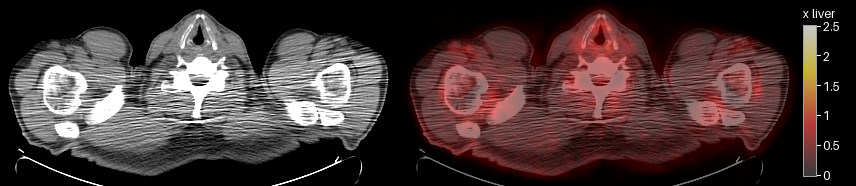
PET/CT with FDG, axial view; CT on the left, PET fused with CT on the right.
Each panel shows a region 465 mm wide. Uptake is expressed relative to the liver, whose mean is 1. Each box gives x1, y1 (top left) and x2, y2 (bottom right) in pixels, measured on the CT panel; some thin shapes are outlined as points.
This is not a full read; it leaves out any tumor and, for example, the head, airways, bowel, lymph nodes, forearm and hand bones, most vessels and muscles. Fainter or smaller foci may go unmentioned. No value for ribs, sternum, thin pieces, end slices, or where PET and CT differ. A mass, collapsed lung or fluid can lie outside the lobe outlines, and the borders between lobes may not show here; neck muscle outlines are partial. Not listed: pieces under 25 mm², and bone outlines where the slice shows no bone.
The slice passes through the lower neck.
Outlined structures:
- Left deep back muscles (part): x1=204 y1=97 x2=224 y2=122; mean uptake 0.6 times the liver's
- Right deep back muscles (part): x1=167 y1=94 x2=189 y2=123; mean uptake 0.4 times the liver's
- Left clavicle: x1=287 y1=102 x2=317 y2=123; mean uptake 0.5 times the liver's
- Right clavicle: x1=82 y1=87 x2=122 y2=122; mean uptake 0.5 times the liver's
- Left humerus: x1=313 y1=63 x2=350 y2=107; mean uptake 0.4 times the liver's
- Right humerus: x1=43 y1=66 x2=86 y2=115; mean uptake 0.4 times the liver's
- Left scapula: x1=315 y1=101 x2=342 y2=124; mean uptake 0.4 times the liver's
- Right scapula: x1=55 y1=118 x2=78 y2=136; mean uptake 0.4 times the liver's
- Vertebrae (parts of three levels): x1=177 y1=57 x2=225 y2=74 and outline 222,70 227,73 222,86 209,89 201,99 199,116 194,117 192,114 195,98 192,92 173,87 174,77 169,72 186,73 190,83 198,87 204,86 212,76 and x1=161 y1=84 x2=171 y2=90; mean uptake 0.5 times the liver's